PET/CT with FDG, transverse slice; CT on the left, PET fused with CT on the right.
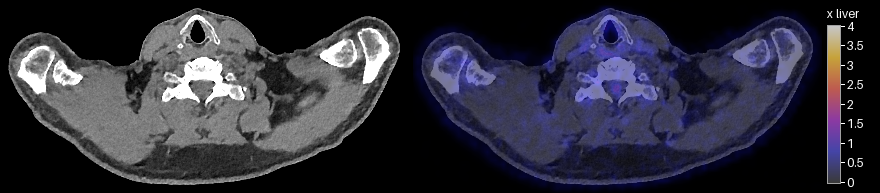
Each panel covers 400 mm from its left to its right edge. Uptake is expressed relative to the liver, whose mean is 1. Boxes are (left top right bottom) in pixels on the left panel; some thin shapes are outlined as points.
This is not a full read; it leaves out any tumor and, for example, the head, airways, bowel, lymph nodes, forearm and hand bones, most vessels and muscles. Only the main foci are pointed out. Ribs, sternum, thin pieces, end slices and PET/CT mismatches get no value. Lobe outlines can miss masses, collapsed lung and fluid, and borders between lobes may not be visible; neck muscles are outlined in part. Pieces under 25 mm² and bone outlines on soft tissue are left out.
Level of the lower cervical spine.
Structures:
- Left deep back muscles (part): (209 101 236 135); mean uptake 0.3 times the liver's
- Right deep back muscles (part): (168 102 196 135); mean uptake 0.3 times the liver's
- Left clavicle: (315 40 357 65); mean uptake 0.4 times the liver's
- Right clavicle: (54 60 86 83); mean uptake 0.4 times the liver's
- Left scapula: (359 29 391 94); mean uptake 0.3 times the liver's
- Right scapula: (17 46 53 100); mean uptake 0.4 times the liver's
- Vertebrae (parts of three levels): (188 58 218 67) and outline 219,62 222,84 218,87 225,94 215,95 208,101 206,99 217,84 213,80 199,78 188,82 187,86 198,100 179,98 177,85 182,82 165,80 166,73 182,78 185,65 193,67 194,72 210,72 and (225 73 234 80) and (220 84 244 100) and (162 87 178 101)